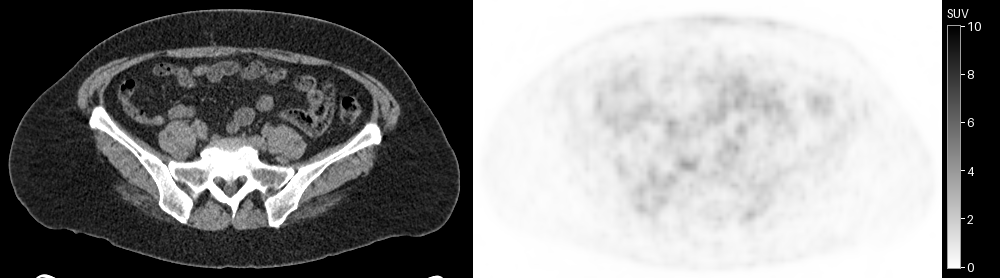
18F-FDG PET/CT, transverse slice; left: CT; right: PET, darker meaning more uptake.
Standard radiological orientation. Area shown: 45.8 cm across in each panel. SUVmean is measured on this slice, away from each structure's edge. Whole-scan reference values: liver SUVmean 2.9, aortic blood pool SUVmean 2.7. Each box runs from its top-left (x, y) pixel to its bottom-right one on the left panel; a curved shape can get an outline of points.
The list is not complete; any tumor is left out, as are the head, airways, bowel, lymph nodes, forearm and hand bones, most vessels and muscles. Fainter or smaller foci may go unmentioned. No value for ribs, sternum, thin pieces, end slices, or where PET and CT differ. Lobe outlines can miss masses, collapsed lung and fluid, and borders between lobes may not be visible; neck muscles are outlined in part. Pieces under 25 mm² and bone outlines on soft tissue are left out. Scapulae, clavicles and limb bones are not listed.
Pelvis.
On this slice:
Left iliac artery: (262, 124) to (272, 136)
Right iliac artery: (191, 120) to (201, 128)
Left iliac vein: (248, 135) to (266, 149)
Right iliac vein: (195, 127) to (206, 139)
Left deep back muscles: (238, 197) to (263, 228); SUVmean 1.0
Right deep back muscles: (193, 200) to (227, 228); SUVmean 0.8
Left gluteus maximus: (299, 195) to (343, 217); SUVmean 0.5
Right gluteus maximus: outline (118, 183) (141, 193) (158, 210) (157, 216) (151, 216) (121, 196) (114, 188) (114, 184); SUVmean 0.6
Left gluteus medius: (305, 146) to (375, 200); SUVmean 0.7
Right gluteus medius: outline (96, 132) (104, 133) (121, 144) (146, 170) (157, 186) (157, 192) (150, 194) (122, 176) (96, 146) (93, 137); SUVmean 0.7
Left psoas: (267, 126) to (303, 159); SUVmean 1.1
Left iliacus: (299, 152) to (324, 165)
Right psoas: (159, 121) to (194, 156); SUVmean 1.0
Right iliacus: (128, 133) to (166, 157)
Left hip bone: outline (368, 123) (377, 124) (380, 142) (370, 143) (325, 166) (301, 192) (297, 206) (287, 213) (283, 222) (271, 226) (265, 201) (283, 190) (299, 169) (324, 160) (351, 143); SUVmean 1.4
Right hip bone: outline (98, 106) (103, 107) (113, 125) (131, 141) (158, 158) (167, 167) (175, 185) (192, 200) (186, 223) (159, 205) (158, 184) (138, 157) (103, 129) (90, 125) (91, 113); SUVmean 1.4
Sacrum: (168, 146) to (294, 216); SUVmean 1.8